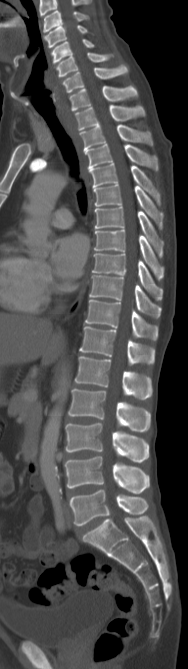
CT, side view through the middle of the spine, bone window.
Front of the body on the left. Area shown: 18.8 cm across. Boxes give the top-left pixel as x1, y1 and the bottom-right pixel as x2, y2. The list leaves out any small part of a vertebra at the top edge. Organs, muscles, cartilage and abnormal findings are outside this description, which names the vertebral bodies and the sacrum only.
[{"structure": "C2", "location": "x1=39 y1=0 x2=57 y2=15 (cut by the top edge)"}, {"structure": "C3", "location": "x1=44 y1=12 x2=61 y2=29"}, {"structure": "C4", "location": "x1=47 y1=28 x2=65 y2=44"}, {"structure": "C5", "location": "x1=52 y1=43 x2=70 y2=59"}, {"structure": "C6", "location": "x1=58 y1=59 x2=75 y2=74"}, {"structure": "C7", "location": "x1=66 y1=74 x2=81 y2=89"}, {"structure": "T1", "location": "x1=71 y1=91 x2=88 y2=108"}, {"structure": "T2", "location": "x1=77 y1=109 x2=96 y2=127"}, {"structure": "T3", "location": "x1=83 y1=127 x2=104 y2=145"}, {"structure": "T4", "location": "x1=87 y1=146 x2=111 y2=165"}, {"structure": "T5", "location": "x1=92 y1=165 x2=116 y2=185"}, {"structure": "T6", "location": "x1=96 y1=186 x2=120 y2=205"}, {"structure": "T7", "location": "x1=97 y1=209 x2=123 y2=227"}, {"structure": "T8", "location": "x1=97 y1=231 x2=124 y2=250"}, {"structure": "T9", "location": "x1=95 y1=254 x2=124 y2=274"}, {"structure": "T10", "location": "x1=92 y1=276 x2=122 y2=298"}, {"structure": "T11", "location": "x1=88 y1=300 x2=120 y2=325"}, {"structure": "T12", "location": "x1=81 y1=328 x2=114 y2=355"}, {"structure": "L1", "location": "x1=77 y1=357 x2=110 y2=385"}, {"structure": "L2", "location": "x1=70 y1=390 x2=105 y2=416"}, {"structure": "L3", "location": "x1=66 y1=423 x2=101 y2=451"}, {"structure": "L4", "location": "x1=66 y1=456 x2=102 y2=485"}, {"structure": "L5", "location": "x1=70 y1=491 x2=108 y2=524"}, {"structure": "sacrum and coccyx", "location": "x1=81 y1=518 x2=171 y2=637"}]